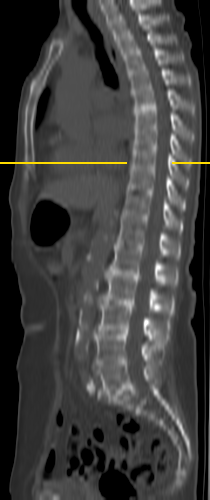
The yellow line on this side view shows where the following axial slice lies.
The line crosses the T9 vertebral body.
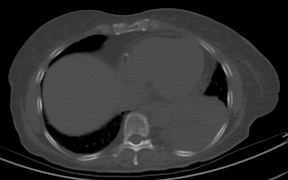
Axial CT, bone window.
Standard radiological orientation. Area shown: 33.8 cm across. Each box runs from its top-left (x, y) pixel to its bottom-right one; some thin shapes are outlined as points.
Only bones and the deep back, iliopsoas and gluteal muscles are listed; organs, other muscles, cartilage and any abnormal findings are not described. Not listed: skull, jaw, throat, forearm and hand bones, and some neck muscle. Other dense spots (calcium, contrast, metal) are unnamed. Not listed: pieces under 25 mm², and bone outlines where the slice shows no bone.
Structures:
- Part of T8: (133, 156) to (136, 163)
- T9: (113, 114) to (155, 155)
- Left rib 5: (199, 40) to (214, 54)
- Left rib 6: (222, 63) to (231, 77)
- Left rib 7: (227, 91) to (232, 107)
- Left rib 8: (207, 123) to (226, 147)
- Left rib 9: (174, 151) to (193, 155)
- Right rib 5: (50, 48) to (61, 58)
- Right rib 6: (36, 70) to (43, 82)
- Right rib 7: (37, 97) to (41, 113)
- Right rib 8: (44, 131) to (63, 152)
- Right rib 9: (80, 152) to (101, 160)
- Sternum: (116, 22) to (140, 32)
- Left paraspinal muscles: (139, 151) to (171, 164)
- Right paraspinal muscles: (105, 150) to (132, 164)